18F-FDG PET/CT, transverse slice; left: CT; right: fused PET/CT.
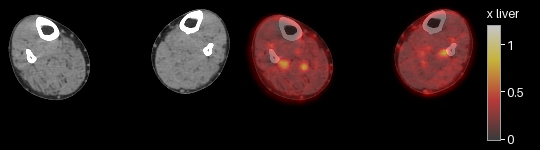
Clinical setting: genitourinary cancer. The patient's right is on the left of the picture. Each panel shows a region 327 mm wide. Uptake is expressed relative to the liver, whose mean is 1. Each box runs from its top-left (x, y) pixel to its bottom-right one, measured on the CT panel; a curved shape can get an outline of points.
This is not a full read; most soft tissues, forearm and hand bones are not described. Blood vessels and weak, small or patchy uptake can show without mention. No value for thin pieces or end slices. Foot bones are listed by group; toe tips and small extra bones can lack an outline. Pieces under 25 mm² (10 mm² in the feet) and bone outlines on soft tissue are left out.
Lower legs.
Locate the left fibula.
At (204, 43) to (213, 55).
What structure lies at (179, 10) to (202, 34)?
Left tibia, mean uptake 0.1 times the liver's.
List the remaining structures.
Right tibia: (36, 17) to (58, 40); mean uptake 0.1 times the liver's
Right fibula: (26, 49) to (35, 62)